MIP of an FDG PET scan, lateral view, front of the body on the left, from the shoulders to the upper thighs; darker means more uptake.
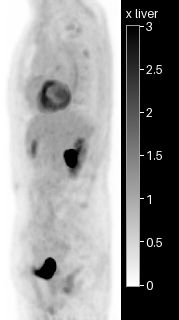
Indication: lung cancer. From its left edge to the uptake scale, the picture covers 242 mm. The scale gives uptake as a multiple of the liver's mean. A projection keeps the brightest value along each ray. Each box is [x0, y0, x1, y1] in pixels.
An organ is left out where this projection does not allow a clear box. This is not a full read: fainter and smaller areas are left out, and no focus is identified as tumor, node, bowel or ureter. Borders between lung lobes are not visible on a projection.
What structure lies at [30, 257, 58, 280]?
Urinary bladder, peak above 3 times the liver's mean, the top of the scale.
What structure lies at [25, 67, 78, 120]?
Heart, peak above 3 times the liver's mean, the top of the scale.
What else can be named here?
Kidney region: [62, 134, 90, 188]; peak above 3 times the liver's mean, the top of the scale
Liver: [23, 107, 95, 183]; projected value about 1.1 x the liver's mean